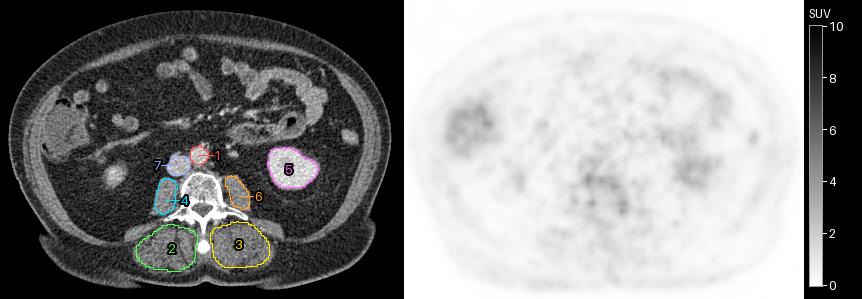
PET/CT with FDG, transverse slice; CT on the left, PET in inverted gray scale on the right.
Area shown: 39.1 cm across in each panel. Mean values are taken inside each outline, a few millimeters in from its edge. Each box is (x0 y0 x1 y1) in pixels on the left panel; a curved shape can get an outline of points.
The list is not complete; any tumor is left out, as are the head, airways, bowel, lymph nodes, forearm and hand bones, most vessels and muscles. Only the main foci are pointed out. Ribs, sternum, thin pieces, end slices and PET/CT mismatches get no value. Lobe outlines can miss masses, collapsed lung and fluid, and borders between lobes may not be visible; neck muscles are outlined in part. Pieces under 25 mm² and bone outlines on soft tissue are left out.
Abdomen.
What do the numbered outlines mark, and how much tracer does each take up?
1: aorta, mean SUV 1.7
2: right paraspinal muscles, mean SUV 0.9
3: left paraspinal muscles, mean SUV 0.9
4: right psoas muscle, mean SUV 1.4
5: left kidney, mean SUV 2.2
6: left psoas muscle, mean SUV 1.2
7: IVC, mean SUV 1.7
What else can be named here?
Right kidney: (105 165 124 184)
Vertebrae (parts of two levels): outline 193,174 212,175 221,189 222,202 244,213 247,219 235,214 217,219 215,215 205,223 204,232 193,216 189,220 176,217 163,220 182,205 183,183 and (199 243 209 251); mean SUV 2.3